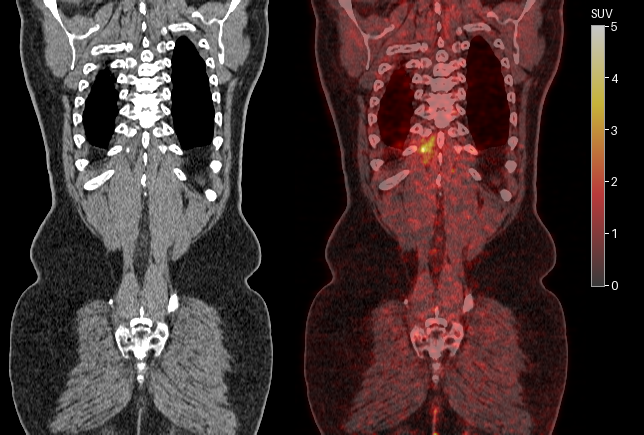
FDG PET/CT, coronal view; CT on the left, PET fused with CT on the right.
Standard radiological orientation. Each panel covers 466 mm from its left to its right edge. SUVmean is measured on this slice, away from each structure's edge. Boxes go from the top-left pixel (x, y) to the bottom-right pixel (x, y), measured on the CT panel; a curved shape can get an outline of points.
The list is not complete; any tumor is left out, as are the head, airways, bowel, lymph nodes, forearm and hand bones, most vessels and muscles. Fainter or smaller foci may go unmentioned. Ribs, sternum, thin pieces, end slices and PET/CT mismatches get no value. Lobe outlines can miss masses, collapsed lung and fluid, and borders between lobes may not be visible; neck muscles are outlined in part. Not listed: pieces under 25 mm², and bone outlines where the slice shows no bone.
The plane lies in the back part of the trunk.
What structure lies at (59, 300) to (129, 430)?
Right gluteus maximus, SUVmean about 0.7.
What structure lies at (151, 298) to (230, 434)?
Left gluteus maximus, SUVmean about 0.7.
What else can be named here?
Left lower lobe: (171, 37) to (213, 147); SUVmean about 0.5
Left ilium: (167, 294) to (177, 312)
Vertebrae (parts of 11 levels): (139, 4) to (145, 14) and (142, 22) to (145, 31) and (161, 28) to (166, 35) and (143, 37) to (148, 46) and (157, 41) to (164, 51) and (126, 43) to (132, 51) and (140, 51) to (152, 61) and (126, 58) to (136, 68) and (138, 60) to (164, 76) and (125, 75) to (162, 91) and (126, 94) to (164, 110) and (126, 111) to (162, 126) and (125, 127) to (134, 136) and (153, 127) to (164, 136) and (142, 131) to (148, 147) and (159, 144) to (164, 153) and (126, 148) to (128, 151) and (143, 152) to (146, 164) and (141, 174) to (145, 185); SUVmean about 1.1
Left scapula: outline (232, 0) (239, 0) (239, 3) (222, 22) (220, 36) (222, 63) (220, 63) (218, 57) (221, 51) (218, 42) (219, 22) (201, 23) (201, 19) (193, 16) (193, 13) (198, 13) (206, 21) (223, 19)
Right scapula: outline (96, 24) (98, 24) (97, 29) (92, 31) (89, 35) (83, 38) (77, 38) (77, 35) (73, 36) (72, 46) (74, 55) (71, 68) (73, 51) (65, 30) (67, 32) (73, 32) (74, 34) (84, 34) and outline (44, 0) (55, 0) (56, 10) (61, 25) (60, 22) (53, 16) (50, 9) (45, 5); SUVmean about 0.7
Right deep back muscles: (90, 137) to (141, 261) and (121, 0) to (141, 59) and (117, 277) to (137, 321); SUVmean about 1.0
Left ribs: (170, 22) to (195, 31) and (199, 39) to (208, 48) and (166, 41) to (173, 50) and (163, 58) to (170, 66) and (206, 58) to (213, 68) and (162, 73) to (169, 81) and (210, 75) to (216, 85) and (162, 88) to (169, 98) and (212, 94) to (219, 102) and (161, 105) to (169, 113) and (214, 112) to (221, 126) and (163, 124) to (172, 134) and (214, 137) to (221, 149) and (170, 144) to (181, 153) and (210, 161) to (220, 171) and (174, 169) to (183, 179) and (206, 189) to (214, 200)
Right ilium: (109, 300) to (111, 303)
Right ribs: (92, 43) to (124, 55) and (112, 58) to (124, 68) and (84, 64) to (93, 74) and (118, 73) to (125, 83) and (78, 81) to (87, 91) and (120, 90) to (127, 98) and (74, 97) to (82, 106) and (120, 105) to (128, 115) and (73, 114) to (80, 125) and (115, 124) to (126, 132) and (74, 135) to (83, 147) and (109, 144) to (120, 153) and (76, 159) to (86, 170) and (84, 171) to (112, 188)
Sacrum and coccyx: (115, 307) to (167, 359) and (137, 362) to (144, 370) and (137, 375) to (142, 381); SUVmean about 1.1
Right lower lobe: (82, 62) to (117, 147); SUVmean about 0.6
Left deep back muscles: (146, 139) to (199, 318) and (147, 0) to (166, 48); SUVmean about 1.0